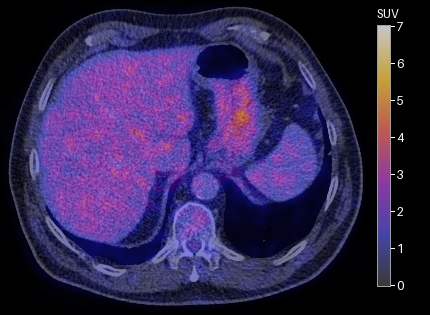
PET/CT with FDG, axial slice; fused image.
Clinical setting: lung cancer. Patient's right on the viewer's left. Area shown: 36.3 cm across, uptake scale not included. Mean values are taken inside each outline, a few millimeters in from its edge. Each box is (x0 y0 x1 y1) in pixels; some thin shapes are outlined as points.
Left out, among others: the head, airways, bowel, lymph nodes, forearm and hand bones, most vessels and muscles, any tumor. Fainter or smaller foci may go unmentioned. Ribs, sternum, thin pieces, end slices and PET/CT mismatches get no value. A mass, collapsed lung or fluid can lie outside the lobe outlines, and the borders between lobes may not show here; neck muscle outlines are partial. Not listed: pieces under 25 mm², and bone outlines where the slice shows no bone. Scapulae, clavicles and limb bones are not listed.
Level of the lung bases and upper abdomen.
Liver (37 46 203 242): SUVmean 2.3. The left lower lobe is at outline 321,116 329,141 326,153 330,158 329,185 309,231 278,251 261,257 237,248 225,231 227,192 222,178 229,179 256,206 283,203 300,195 313,185 324,163, SUVmean 0.5. Right lower lobe, outline 162,229 158,249 138,263 117,263 101,255 88,254 65,232 93,243 132,249 150,243 and (167 183 176 206), SUVmean 1.0. The spleen is at (245 124 315 198), SUVmean 1.9. The stomach is at (191 42 269 165), SUVmean 2.0; within 1 cm of its outline or inside it: peak SUV 4.8 in this picture. Aorta, (191 172 218 198), SUVmean 1.7. Inferior vena cava (153 153 175 171): SUVmean 1.8. The left deep back muscles are at (201 263 261 286), SUVmean 0.7. Right deep back muscles, (127 263 189 288), SUVmean 0.6. The vertebrae (parts of two levels) are at (170 203 218 269) and (190 266 196 280), SUVmean 1.8. Right ribs at (39 83 52 109) and (30 150 38 178) and (47 220 78 252) and (153 239 172 262) and (97 264 126 275). Left ribs at (299 63 315 88) and (327 121 335 145) and (324 178 337 211) and (215 239 243 259) and (273 241 304 265).